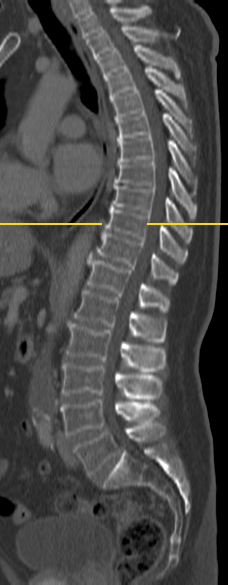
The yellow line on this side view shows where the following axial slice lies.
Level: T10.
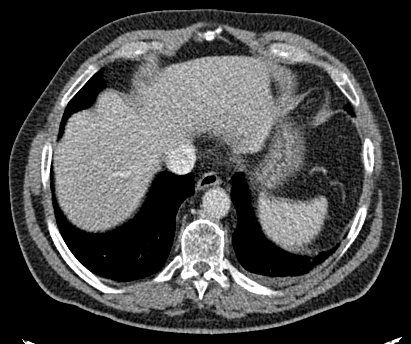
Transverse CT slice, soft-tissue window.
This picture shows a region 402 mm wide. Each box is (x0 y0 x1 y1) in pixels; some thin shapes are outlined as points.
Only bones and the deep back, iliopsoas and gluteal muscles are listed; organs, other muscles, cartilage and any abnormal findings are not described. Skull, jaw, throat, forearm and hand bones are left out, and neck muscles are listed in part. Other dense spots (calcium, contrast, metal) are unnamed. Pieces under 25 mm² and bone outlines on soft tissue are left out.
| Structure | Location |
|---|---|
| part of T9 | (194 281 206 297) |
| T10 vertebra | (181 220 226 285) |
| left 7th rib | (341 79 359 105) |
| left 8th rib | (364 140 372 171) |
| left 9th rib | (340 207 365 256) |
| left 10th rib | outline 224,260 235,272 237,270 253,283 269,291 250,291 236,282 231,270 223,266 |
| right 7th rib | (61 75 88 105) |
| right 8th rib | (42 146 51 186) |
| right 9th rib | outline 50,224 82,267 104,286 123,291 102,291 82,279 62,257 50,232 |
| right 10th rib | (155 256 182 281) |
| left deep back muscles | (206 284 262 311) |
| right deep back muscles | (133 283 194 308) |